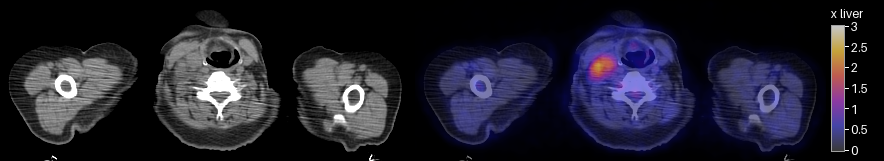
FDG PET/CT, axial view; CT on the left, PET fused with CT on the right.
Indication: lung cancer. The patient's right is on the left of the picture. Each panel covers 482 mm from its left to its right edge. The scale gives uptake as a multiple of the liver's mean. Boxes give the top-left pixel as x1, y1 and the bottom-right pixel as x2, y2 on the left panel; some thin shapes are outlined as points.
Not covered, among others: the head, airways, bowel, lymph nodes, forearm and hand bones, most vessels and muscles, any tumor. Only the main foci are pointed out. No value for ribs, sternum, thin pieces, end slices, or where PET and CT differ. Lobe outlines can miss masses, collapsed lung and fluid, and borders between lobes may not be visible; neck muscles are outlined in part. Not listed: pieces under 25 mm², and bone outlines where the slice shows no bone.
Middle of the neck.
Structures:
Left deep back muscles (part): x1=225 y1=103 x2=243 y2=121; mean uptake 0.3 times the liver's
Right deep back muscles (part): x1=190 y1=103 x2=211 y2=121; mean uptake 0.4 times the liver's
Left humerus: x1=343 y1=84 x2=363 y2=112; mean uptake 0.3 times the liver's
Right humerus: x1=55 y1=75 x2=76 y2=97; mean uptake 0.5 times the liver's
Left scapula: x1=337 y1=115 x2=342 y2=119
Cervical vertebrae (parts of two levels): x1=211 y1=72 x2=224 y2=76 and outline 223,76 230,81 238,78 246,86 237,92 237,99 229,101 221,109 221,118 217,118 219,111 216,106 206,99 198,98 194,88 205,89 210,77
A focus of increased uptake lies in the middle of the neck, right of the midline, in front of the spine, at x1=175 y1=57 x2=198 y2=77; peak uptake 2.3 times the liver's mean.